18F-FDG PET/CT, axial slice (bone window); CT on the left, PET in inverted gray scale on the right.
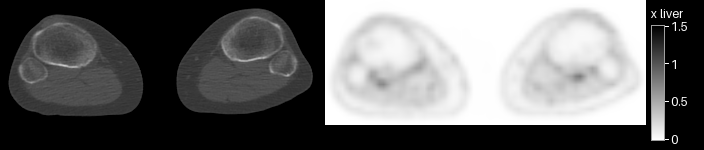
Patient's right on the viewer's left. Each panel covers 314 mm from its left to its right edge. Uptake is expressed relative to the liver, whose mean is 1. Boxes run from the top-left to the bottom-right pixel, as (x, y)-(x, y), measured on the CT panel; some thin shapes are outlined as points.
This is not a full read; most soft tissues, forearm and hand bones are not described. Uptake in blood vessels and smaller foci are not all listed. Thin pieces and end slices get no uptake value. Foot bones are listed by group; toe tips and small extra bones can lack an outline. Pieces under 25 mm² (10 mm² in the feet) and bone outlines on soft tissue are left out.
At or near the knees.
Anatomy and uptake:
- Left fibula: (269, 51)-(296, 76); mean uptake 0.1 times the liver's
- Right fibula: (19, 58)-(47, 83); mean uptake 0.2 times the liver's
- Left tibia: (221, 15)-(283, 62); mean uptake 0.1 times the liver's
- Right tibia: (32, 22)-(96, 69); mean uptake 0.1 times the liver's